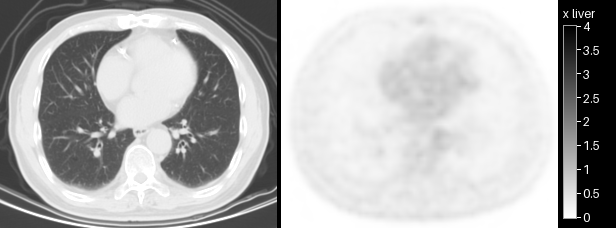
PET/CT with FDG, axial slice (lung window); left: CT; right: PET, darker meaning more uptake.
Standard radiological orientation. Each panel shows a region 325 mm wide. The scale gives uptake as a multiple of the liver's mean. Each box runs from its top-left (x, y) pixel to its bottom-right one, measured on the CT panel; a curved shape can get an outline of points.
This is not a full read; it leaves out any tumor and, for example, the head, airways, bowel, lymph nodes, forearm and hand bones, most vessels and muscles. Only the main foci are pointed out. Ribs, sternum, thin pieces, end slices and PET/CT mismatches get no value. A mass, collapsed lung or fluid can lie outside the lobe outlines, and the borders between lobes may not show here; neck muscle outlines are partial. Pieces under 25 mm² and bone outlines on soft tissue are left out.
Thoracic level.
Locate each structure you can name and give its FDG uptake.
Structures:
Left lower lobe: (161, 110) to (240, 188); mean uptake 0.2 times the liver's
Right lower lobe: (41, 108) to (135, 191); mean uptake 0.3 times the liver's
Right middle lobe: (38, 29) to (131, 125); mean uptake 0.2 times the liver's
Left upper lobe: (175, 29) to (240, 114); mean uptake 0.2 times the liver's
Myocardium: outline (172, 50) (187, 54) (194, 68) (193, 86) (183, 102) (176, 106) (170, 103) (185, 80) (182, 64) (176, 61) (160, 75) (146, 74) (148, 69); mean uptake 0.6 times the liver's
Left atrium: (118, 92) to (168, 126); mean uptake 0.7 times the liver's
Right atrium: (97, 55) to (129, 101); mean uptake 0.7 times the liver's
Left ventricle: (143, 62) to (184, 102); mean uptake 0.8 times the liver's
Right ventricle: (123, 35) to (172, 72); mean uptake 0.7 times the liver's
Aorta: (147, 129) to (170, 153) and (133, 81) to (136, 88); mean uptake 0.8 times the liver's
Left deep back muscles: (145, 192) to (183, 207); mean uptake 0.3 times the liver's
Right deep back muscles: (102, 194) to (136, 209); mean uptake 0.3 times the liver's
Sternum: (122, 14) to (154, 28)
Vertebrae (parts of two levels): (114, 146) to (168, 198) and (137, 191) to (143, 201); mean uptake 0.6 times the liver's
Right ribs: (38, 51) to (49, 72) and (33, 89) to (39, 107) and (34, 123) to (40, 144) and (40, 158) to (52, 182) and (66, 192) to (94, 201)
Left ribs: (225, 49) to (237, 68) and (239, 85) to (244, 103) and (240, 118) to (246, 135) and (229, 152) to (240, 176) and (192, 186) to (219, 197)